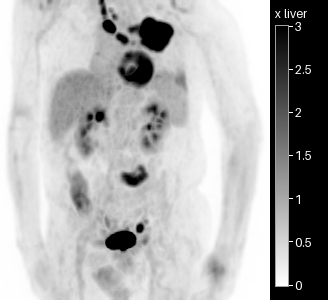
FDG PET maximum intensity projection (MIP), seen from 25° left of the front (left anterior oblique), from the shoulders to the upper thighs; darker means more uptake.
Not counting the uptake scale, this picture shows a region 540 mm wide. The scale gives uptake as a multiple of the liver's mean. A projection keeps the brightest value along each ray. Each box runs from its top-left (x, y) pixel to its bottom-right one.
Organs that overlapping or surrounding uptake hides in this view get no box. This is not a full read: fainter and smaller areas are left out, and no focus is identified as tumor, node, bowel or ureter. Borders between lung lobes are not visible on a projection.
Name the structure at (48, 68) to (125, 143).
Liver, around 1.1 on the scale as projected.
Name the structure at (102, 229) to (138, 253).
Bladder, peak above the display maximum of 3 x liver.
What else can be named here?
Spleen: (133, 74) to (188, 130); around 0.9 on the scale as projected
Left kidney: (136, 94) to (173, 155); peak above the display maximum of 3 x liver
Heart: (86, 43) to (156, 93); peak above the display maximum of 3 x liver
Right kidney: (73, 99) to (112, 160); peak above the display maximum of 3 x liver
An area of increased uptake lies in the chest, near the midline, covering (97, 0) to (117, 35); peak above the display maximum of 3 x liver. Increased uptake in the left lung field, in or next to the lower lobe of the left lung covers (128, 17) to (175, 53) (peak above the display maximum of 3 x liver). There is a focus of increased uptake in the chest, near the midline (peak above the display maximum of 3 x liver), at (114, 32) to (130, 45). There is a focus of increased uptake over the spine (peak above the display maximum of 3 x liver), at (121, 167) to (147, 185). Focal uptake over the lower lobe of the left lung, at (180, 74) to (185, 85): up to 1.6 x liver. Uptake next to a vertebra can come from degenerative change or muscle, though infection, inflammation or a tumor can look alike.
Further increased uptake at (75, 199) to (82, 208) (up to 2.3 x liver) lies outside the named organs, though on this projection it may overlap them. There is also increased uptake at (135, 222) to (144, 233) on this projection (peak above the display maximum of 3 x liver).